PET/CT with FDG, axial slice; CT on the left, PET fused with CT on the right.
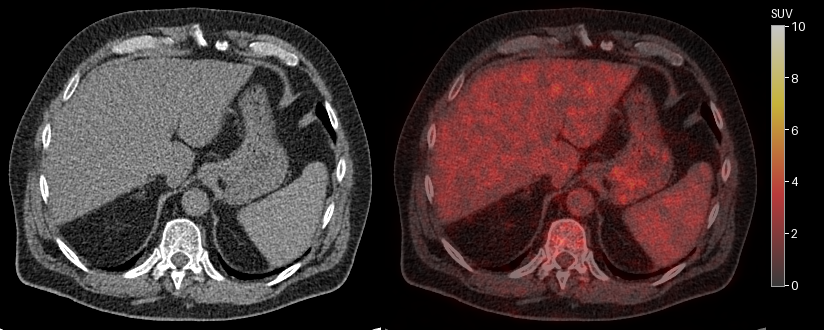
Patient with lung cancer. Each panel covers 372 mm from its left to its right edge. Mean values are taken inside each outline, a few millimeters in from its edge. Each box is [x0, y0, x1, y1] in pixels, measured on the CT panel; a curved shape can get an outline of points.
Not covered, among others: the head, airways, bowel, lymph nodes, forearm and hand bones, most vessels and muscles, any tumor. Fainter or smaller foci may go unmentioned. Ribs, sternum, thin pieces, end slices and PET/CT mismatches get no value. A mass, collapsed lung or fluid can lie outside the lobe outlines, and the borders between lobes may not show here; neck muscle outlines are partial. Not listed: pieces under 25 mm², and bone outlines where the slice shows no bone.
Lower chest and upper abdomen.
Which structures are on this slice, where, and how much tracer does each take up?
[{"structure": "right adrenal", "location": "[139, 178, 153, 195]"}, {"structure": "liver", "location": "[47, 58, 253, 220]", "uptake": "mean SUV 2.3"}, {"structure": "lower lobe of the left lung", "location": "[225, 266, 255, 279]"}, {"structure": "lower lobe of the right lung", "location": "[119, 258, 135, 269]"}, {"structure": "upper lobe of the left lung", "location": "[318, 104, 329, 123]"}, {"structure": "spleen", "location": "[239, 161, 327, 265]", "uptake": "mean SUV 2.1, similar to the liver"}, {"structure": "stomach with its contents", "location": "[205, 83, 287, 203]", "uptake": "mean SUV 2.2; in or next to it: SUV up to 4.4 here"}, {"structure": "aorta", "location": "[181, 187, 209, 215]", "uptake": "mean SUV 1.9, below the liver"}, {"structure": "IVC", "location": "[151, 164, 170, 174]"}, {"structure": "left paraspinal muscles", "location": "[182, 277, 250, 302]", "uptake": "mean SUV 1.0"}, {"structure": "right paraspinal muscles", "location": "[110, 277, 170, 294]", "uptake": "mean SUV 0.9"}, {"structure": "vertebrae (parts of two levels)", "location": "[153, 218, 201, 279] and [171, 272, 184, 288]", "uptake": "mean SUV 2.6"}, {"structure": "right ribs", "location": "[64, 72, 78, 99] and [42, 124, 50, 146] and [40, 175, 47, 200] and [56, 238, 86, 269] and outline 155,249 159,252 159,258 149,269 136,276 122,276 143,264"}, {"structure": "left ribs", "location": "[325, 101, 337, 128] and [338, 158, 344, 180] and [324, 203, 333, 226] and [201, 252, 224, 280] and [268, 263, 300, 283]"}]